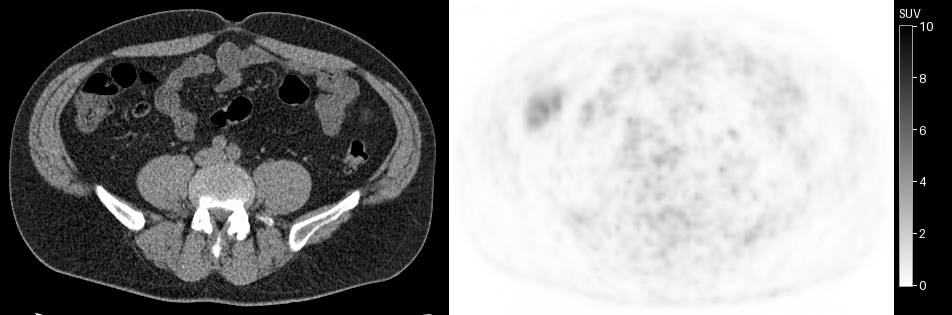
FDG PET/CT, axial slice; left: CT; right: PET, darker meaning more uptake.
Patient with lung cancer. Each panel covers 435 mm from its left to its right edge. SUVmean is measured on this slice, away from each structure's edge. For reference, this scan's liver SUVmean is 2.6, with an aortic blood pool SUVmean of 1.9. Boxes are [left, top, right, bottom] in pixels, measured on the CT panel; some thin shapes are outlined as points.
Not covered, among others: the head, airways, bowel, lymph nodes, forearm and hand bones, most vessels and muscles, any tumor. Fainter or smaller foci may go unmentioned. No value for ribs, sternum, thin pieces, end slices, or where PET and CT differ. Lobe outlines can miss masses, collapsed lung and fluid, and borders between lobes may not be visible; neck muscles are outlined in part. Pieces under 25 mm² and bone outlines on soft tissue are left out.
Level of the iliac crests.
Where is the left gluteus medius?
At [313, 229, 336, 243].
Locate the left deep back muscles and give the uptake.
At [225, 232, 286, 282]; SUVmean 0.7.
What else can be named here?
Right ilium: outline 96,186 141,213 144,219 141,228 136,231 122,223 100,200; SUVmean 1.1
Left ilium: outline 356,190 359,190 359,197 355,206 314,229 301,248 296,251 290,248 290,232 294,224 327,212; SUVmean 1.4
Right deep back muscles: [140, 226, 210, 277]; SUVmean 0.7
Left common iliac vein: [216, 153, 226, 160]
Left psoas: [254, 161, 307, 211]; SUVmean 0.8
Right common iliac vein: [197, 150, 215, 163]
Right psoas: [139, 156, 192, 208]; SUVmean 0.8
Vertebrae (parts of two levels): [191, 196, 249, 232] and [259, 216, 272, 225] and [199, 218, 212, 232] and [228, 222, 244, 238]
Left common iliac artery: [227, 144, 241, 158]
Right common iliac artery: [213, 136, 226, 149]